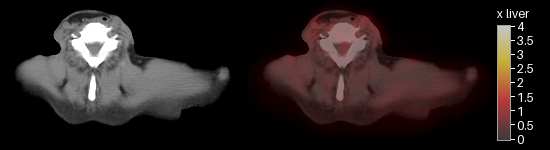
18F-FDG PET/CT, axial slice; left: CT; right: fused PET/CT.
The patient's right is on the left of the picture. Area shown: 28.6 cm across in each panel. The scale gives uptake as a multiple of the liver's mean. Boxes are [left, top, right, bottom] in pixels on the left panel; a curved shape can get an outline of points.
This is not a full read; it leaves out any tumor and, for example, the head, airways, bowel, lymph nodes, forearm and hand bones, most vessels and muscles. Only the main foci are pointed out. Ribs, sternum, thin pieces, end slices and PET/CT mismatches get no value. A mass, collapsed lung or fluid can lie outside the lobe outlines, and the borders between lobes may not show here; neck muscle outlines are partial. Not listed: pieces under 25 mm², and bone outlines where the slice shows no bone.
Level of the lower cervical spine.
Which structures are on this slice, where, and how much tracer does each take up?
On this slice:
- Left paraspinal muscles (part): [98, 69, 117, 96]; about 0.4 x liver
- Right paraspinal muscles (part): [68, 62, 86, 90]; about 0.4 x liver
- Vertebrae (parts of four levels): [87, 23, 101, 28] and [72, 26, 116, 42] and outline 75,41 82,43 91,56 96,56 108,42 116,41 116,46 111,50 108,49 106,57 92,67 73,46 72,43 and [88, 76, 95, 100]; about 0.5 x liver